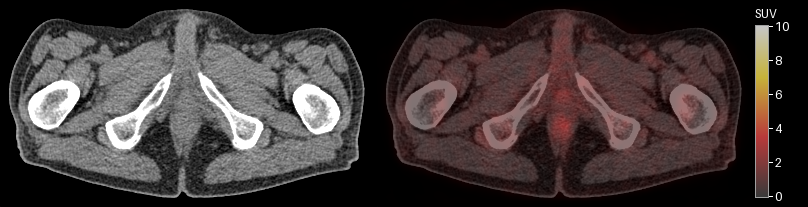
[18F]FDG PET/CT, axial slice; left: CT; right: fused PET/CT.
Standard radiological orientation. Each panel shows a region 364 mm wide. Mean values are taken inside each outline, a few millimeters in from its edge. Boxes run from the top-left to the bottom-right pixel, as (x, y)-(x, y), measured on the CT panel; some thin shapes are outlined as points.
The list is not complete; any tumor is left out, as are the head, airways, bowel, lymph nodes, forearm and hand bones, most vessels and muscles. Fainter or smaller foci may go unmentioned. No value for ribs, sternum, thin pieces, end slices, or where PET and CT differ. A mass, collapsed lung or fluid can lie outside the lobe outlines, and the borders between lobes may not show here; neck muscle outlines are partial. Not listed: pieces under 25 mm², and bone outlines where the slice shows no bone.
Pelvis.
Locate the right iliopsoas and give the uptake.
At (68, 62)-(88, 81); SUVmean 0.7.
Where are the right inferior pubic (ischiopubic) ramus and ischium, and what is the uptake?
Outline (168, 74) (170, 81) (161, 102) (142, 119) (137, 129) (139, 139) (130, 149) (120, 149) (112, 144) (106, 123) (133, 113); SUVmean 1.0.
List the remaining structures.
Right femur: (28, 80)-(79, 129); SUVmean 0.6
Left femur: (293, 84)-(339, 134); SUVmean 0.8
Left inferior pubic (ischiopubic) ramus and ischium: outline (198, 71) (213, 83) (235, 111) (261, 122) (261, 132) (251, 147) (238, 149) (232, 144) (231, 126) (209, 101) (198, 79); SUVmean 1.0
Left gluteus maximus: (208, 139)-(334, 184); SUVmean 0.6
Left iliopsoas: (286, 68)-(304, 85)
Right gluteus maximus: (35, 133)-(157, 179); SUVmean 0.5